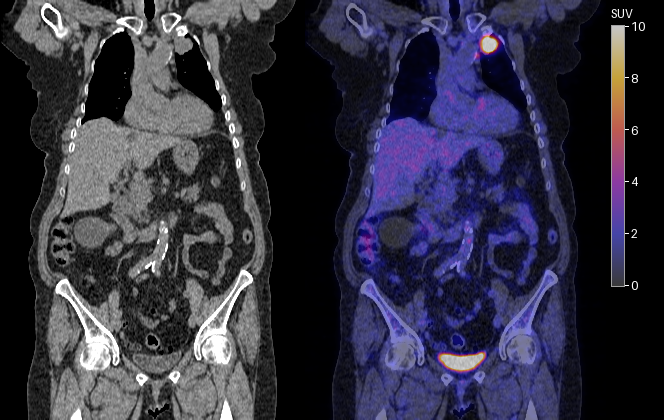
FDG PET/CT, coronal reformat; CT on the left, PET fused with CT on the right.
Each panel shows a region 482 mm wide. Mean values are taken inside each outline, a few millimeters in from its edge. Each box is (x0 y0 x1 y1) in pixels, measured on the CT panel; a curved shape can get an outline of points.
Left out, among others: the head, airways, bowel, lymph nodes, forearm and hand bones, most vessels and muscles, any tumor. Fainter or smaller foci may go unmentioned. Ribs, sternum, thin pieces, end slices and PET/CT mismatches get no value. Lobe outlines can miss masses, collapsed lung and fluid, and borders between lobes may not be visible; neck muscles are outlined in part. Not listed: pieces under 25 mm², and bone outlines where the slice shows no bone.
The plane lies in the middle of the trunk.
The urinary bladder is at (132 351 180 372), peak above SUV 10, the top of the scale. Right kidney: (79 217 116 245). Liver, (61 118 182 216), SUVmean 2.4. The right lower lobe is at (109 116 116 121). Right middle lobe, (82 90 130 121), SUVmean 0.7. Left upper lobe, (176 41 221 110), SUVmean 0.5. Right upper lobe (88 32 132 93): SUVmean 0.5. The pancreas is at (129 193 150 222) and (184 184 200 201), SUVmean 1.5. Stomach (172 139 198 173): SUVmean 2.0. Left thyroid lobe at (153 0 160 20). The right thyroid lobe is at (136 0 144 18), SUVmean 1.6. Myocardium, outline 178,92 186,92 199,97 210,109 212,123 205,132 184,134 183,132 178,132 162,119 161,114 171,116 180,126 186,129 200,129 208,123 208,114 195,100 191,98 182,98 177,102 169,100, SUVmean 1.8. Right atrium (124 94 154 128): SUVmean 1.8. Left ventricle (161 99 207 128): SUVmean 1.9. The right ventricle is at (150 116 177 134), SUVmean 1.7. The aorta is at (147 43 170 72) and (138 82 161 108) and (153 219 168 258), SUVmean 1.9. The left common iliac artery is at (151 259 160 276). Left iliac artery: (182 291 186 297). Right iliac artery outline 151,255 155,258 149,265 141,269 135,276 128,275 132,266 139,264 143,259 and (117 309 121 318): SUVmean 1.8. The left iliac vein is at (188 315 194 327). Right external iliac vein at (115 319 120 331). The portal and splenic vein is at (128 182 148 192) and (180 187 185 196) and (124 165 130 171), SUVmean 2.3. The pulmonary artery is at (151 69 168 87), SUVmean 1.9. Left gluteus medius, (239 285 256 348), SUVmean 1.0. The right gluteus medius is at (47 302 67 353), SUVmean 1.0. Left gluteus minimus (229 298 242 348): SUVmean 0.8. Right gluteus minimus, (65 300 80 353), SUVmean 0.9. Left iliopsoas (186 277 236 321) and (217 373 224 387): SUVmean 0.9. Right iliopsoas, (78 291 118 329) and (81 375 91 391), SUVmean 1.1. Left ilium and acetabulum outline 241,270 246,270 252,280 240,289 230,307 226,325 224,326 226,333 224,336 211,336 202,348 200,347 200,357 196,359 194,341 201,324 231,293: SUVmean 1.7. Left inferior pubic (ischiopubic) ramus at (169 371 179 383). Right ilium and acetabulum, outline 63,277 66,277 69,281 69,286 81,302 81,305 110,332 116,343 119,356 116,365 112,363 111,351 107,351 100,346 92,346 86,342 84,326 76,309 67,297 56,291 56,285, SUVmean 1.6. Right inferior pubic (ischiopubic) ramus: (136 373 146 385). Left clavicle, (162 13 179 31), SUVmean 1.5. Right clavicle (117 17 141 33): SUVmean 0.9. Left femur, (201 334 230 366) and (220 399 231 419), SUVmean 0.9. Right femur, (79 343 110 370) and (70 407 80 419), SUVmean 0.9. The right humerus is at (41 2 66 38), SUVmean 0.7. Right ribs: (112 28 122 33) and (100 39 104 48) and (91 62 94 70) and (84 84 87 93) and (82 103 83 111) and (76 118 80 125) and (70 129 75 138) and (70 141 73 151) and (65 163 67 171) and (60 187 64 194). The left ribs are at (176 26 187 35) and (194 36 200 44) and (206 62 210 70) and (215 81 218 89) and (222 96 224 104) and (225 111 229 119) and (229 124 234 132) and (233 137 238 147) and (237 157 240 166) and (241 180 244 188).
A focus of increased uptake lies in the chest, left of the midline, next to the left upper lobe and the aorta, at (170 34 196 57); peak above SUV 10, the top of the scale.